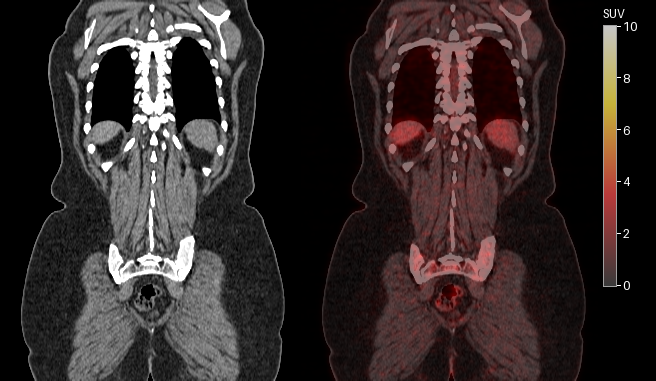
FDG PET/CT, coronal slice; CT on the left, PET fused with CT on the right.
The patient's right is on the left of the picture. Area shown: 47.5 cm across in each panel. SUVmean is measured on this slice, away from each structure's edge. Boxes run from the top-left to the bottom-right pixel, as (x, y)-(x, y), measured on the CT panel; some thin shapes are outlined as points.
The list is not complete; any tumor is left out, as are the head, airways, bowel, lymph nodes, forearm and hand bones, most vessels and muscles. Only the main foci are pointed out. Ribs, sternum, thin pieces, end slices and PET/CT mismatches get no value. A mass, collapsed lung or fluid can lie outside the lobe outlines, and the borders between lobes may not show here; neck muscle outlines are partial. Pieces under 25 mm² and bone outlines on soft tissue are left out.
The plane lies in the back part of the trunk.
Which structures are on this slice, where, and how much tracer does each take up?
Structures:
- Liver: (93, 122)-(120, 144); SUVmean 2.7
- Left lower lobe: (171, 39)-(218, 130); SUVmean 0.8
- Right lower lobe: (92, 47)-(133, 129); SUVmean 0.8
- Spleen: (185, 120)-(216, 151); SUVmean 2.4
- Left deep back muscles: (154, 139)-(193, 252) and (155, 6)-(173, 38); SUVmean 0.9
- Right deep back muscles: (112, 126)-(149, 256) and (130, 9)-(149, 40); SUVmean 0.9
- Left gluteus maximus: (168, 251)-(233, 380); SUVmean 0.8
- Right gluteus maximus: (72, 251)-(130, 380); SUVmean 0.7
- Left ilium: (175, 236)-(193, 279); SUVmean 1.9
- Right ilium: (108, 244)-(122, 282); SUVmean 2.0
- Sacrum: (119, 253)-(177, 281); SUVmean 2.0
- Left scapula: outline (199, 8) (204, 9) (211, 15) (221, 15) (224, 11) (228, 11) (225, 20) (218, 28) (224, 45) (224, 57) (221, 53) (221, 41) (215, 24); SUVmean 1.3
- Right scapula: (85, 23)-(94, 48)
- Vertebrae (parts of 16 levels): (150, 6)-(153, 10) and (150, 19)-(153, 25) and (166, 26)-(172, 33) and (147, 30)-(156, 40) and (133, 39)-(171, 55) and (138, 54)-(149, 67) and (155, 56)-(165, 65) and (142, 66)-(147, 76) and (157, 66)-(163, 76) and (142, 79)-(147, 98) and (157, 79)-(163, 97) and (138, 94)-(167, 113) and (150, 114)-(166, 130) and (139, 116)-(144, 123) and (163, 130)-(168, 136) and (150, 135)-(156, 145) and (163, 145)-(165, 149) and (150, 152)-(155, 162) and (152, 171)-(154, 181) and (150, 191)-(153, 205) and (148, 210)-(151, 224) and (150, 227)-(151, 239) and (150, 240)-(152, 249); SUVmean 1.2
- Right ribs: outline (123, 38) (132, 39) (132, 46) (129, 44) (117, 44) (116, 46) (111, 46) (98, 53) (98, 49) (101, 45) (114, 43) and (131, 51)-(137, 59) and (91, 64)-(97, 72) and (135, 64)-(140, 74) and (135, 77)-(141, 87) and (87, 83)-(92, 91) and (134, 94)-(138, 102) and (86, 101)-(90, 112) and (133, 114)-(138, 121) and (84, 124)-(89, 134) and (125, 139)-(133, 151) and (88, 145)-(94, 153) and (101, 163)-(111, 170)
- Left ribs: (175, 24)-(198, 31) and (170, 38)-(179, 46) and (199, 39)-(209, 48) and (166, 51)-(171, 59) and (211, 60)-(216, 68) and (164, 64)-(169, 72) and (215, 77)-(220, 87) and (164, 79)-(169, 87) and (166, 94)-(171, 104) and (218, 98)-(223, 108) and (169, 113)-(174, 121) and (221, 122)-(226, 130) and (172, 135)-(179, 149) and (217, 146)-(222, 155) and (202, 169)-(209, 174)